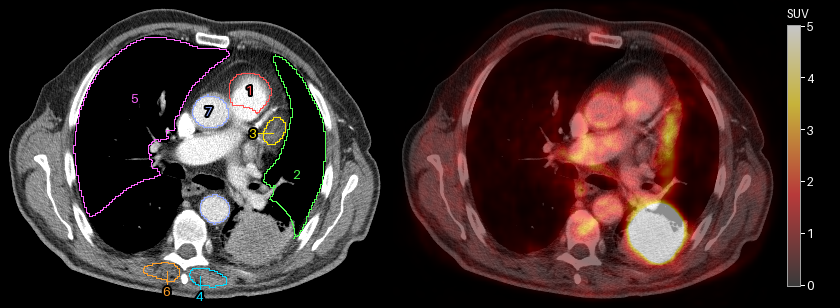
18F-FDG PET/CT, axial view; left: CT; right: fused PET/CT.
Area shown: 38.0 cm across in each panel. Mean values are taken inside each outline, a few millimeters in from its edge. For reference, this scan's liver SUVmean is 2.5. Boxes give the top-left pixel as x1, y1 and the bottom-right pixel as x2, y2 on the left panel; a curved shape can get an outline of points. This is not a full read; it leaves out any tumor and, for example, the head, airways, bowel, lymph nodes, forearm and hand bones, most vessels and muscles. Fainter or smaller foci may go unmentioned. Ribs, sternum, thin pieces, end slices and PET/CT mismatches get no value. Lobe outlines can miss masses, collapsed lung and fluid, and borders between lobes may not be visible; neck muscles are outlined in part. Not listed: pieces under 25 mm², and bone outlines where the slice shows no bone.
The slice passes through the chest.
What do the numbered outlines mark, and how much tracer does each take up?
1: top of the right ventricular outflow tract or start of the pulmonary artery, mean SUV 1.3, below the liver
2: upper lobe of the left lung, mean SUV 0.6, well below the liver
3: heart muscle
4: left paraspinal muscles, mean SUV 0.5
5: upper lobe of the right lung, mean SUV 0.4, well below the liver
6: right paraspinal muscles, mean SUV 0.5
7: aorta, mean SUV 1.8, below the liver
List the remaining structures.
Lower lobe of the left lung: outline 236,206 239,211 232,232 227,233 232,234 232,240 241,252 260,264 238,261 227,255 221,245 221,231
Lower lobe of the right lung: x1=90 y1=176 x2=182 y2=252; mean SUV 0.4, well below the liver
Pulmonary artery: x1=175 y1=128 x2=255 y2=199 and x1=232 y1=106 x2=255 y2=122; mean SUV 2.1, below the liver
Left scapula: outline 352,175 356,176 357,182 344,197 340,216 313,249 314,243 326,232 339,214 342,193
Right scapula: outline 40,154 46,157 49,166 50,194 58,214 70,227 71,238 68,235 67,227 57,215 47,193 46,172 34,158
Sternum: x1=196 y1=32 x2=228 y2=47
Vertebrae (parts of two levels): x1=164 y1=211 x2=208 y2=269 and x1=181 y1=274 x2=186 y2=282; mean SUV 1.9
Right ribs: outline 95,66 98,68 86,88 75,124 70,127 70,111 76,94 and x1=66 y1=154 x2=74 y2=185 and x1=73 y1=206 x2=92 y2=245
Left ribs: x1=309 y1=85 x2=329 y2=128 and x1=321 y1=166 x2=331 y2=198 and x1=300 y1=216 x2=317 y2=249 and x1=206 y1=241 x2=210 y2=250
An area of increased uptake lies in the chest, left of the midline, next to the lower lobe of the left lung and the upper lobe of the left lung, covering x1=234 y1=201 x2=292 y2=263; peak above the display maximum of SUV 5.